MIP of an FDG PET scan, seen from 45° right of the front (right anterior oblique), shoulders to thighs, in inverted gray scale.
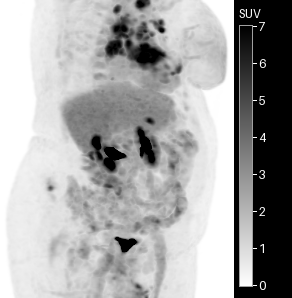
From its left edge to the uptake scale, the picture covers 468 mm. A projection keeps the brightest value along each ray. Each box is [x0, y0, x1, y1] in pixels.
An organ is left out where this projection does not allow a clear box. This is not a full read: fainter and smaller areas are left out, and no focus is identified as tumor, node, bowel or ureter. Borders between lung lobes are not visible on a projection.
Liver [61, 81, 179, 163]: projected value about SUV 3.2. Left kidney [130, 122, 168, 176]: peak above SUV 7, the top of the scale. Right kidney [83, 127, 129, 181]: peak above SUV 7, the top of the scale. Urinary bladder [111, 234, 144, 253]: peak above SUV 7, the top of the scale.
An area of increased uptake lies in the chest, left of the midline, covering [124, 21, 167, 72]; peak above SUV 7, the top of the scale. Focal uptake in the chest, at [104, 33, 126, 58]: peak above SUV 7, the top of the scale. There is a focus of increased uptake in the lower neck or upper chest, left of the midline (peak above SUV 7, the top of the scale), at [134, 0, 151, 10]. Focal uptake over the liver, at [145, 118, 152, 121]: peak above SUV 7, the top of the scale. A focus of increased uptake lies in the chest, right of the midline, at [113, 5, 122, 14]; peak SUV 6.4 in this picture. Focal uptake in the chest, left of the midline, at [170, 65, 182, 75]: peak SUV 5.4 in this picture.
Further increased uptake at [87, 150, 94, 160] and [103, 183, 113, 188] (brightest of these: peak SUV 6.0 in this picture) lies outside the named organs, though on this projection it may overlap them.